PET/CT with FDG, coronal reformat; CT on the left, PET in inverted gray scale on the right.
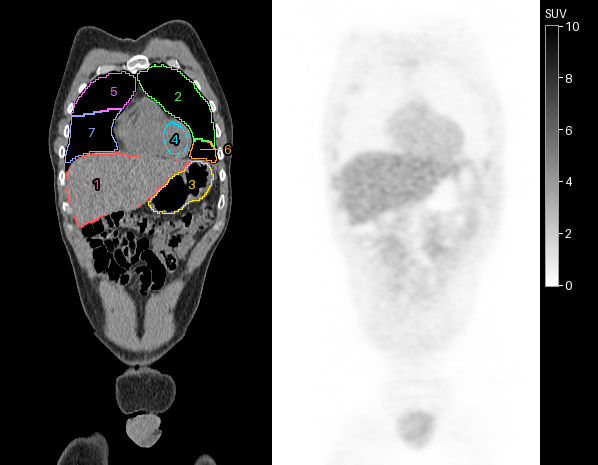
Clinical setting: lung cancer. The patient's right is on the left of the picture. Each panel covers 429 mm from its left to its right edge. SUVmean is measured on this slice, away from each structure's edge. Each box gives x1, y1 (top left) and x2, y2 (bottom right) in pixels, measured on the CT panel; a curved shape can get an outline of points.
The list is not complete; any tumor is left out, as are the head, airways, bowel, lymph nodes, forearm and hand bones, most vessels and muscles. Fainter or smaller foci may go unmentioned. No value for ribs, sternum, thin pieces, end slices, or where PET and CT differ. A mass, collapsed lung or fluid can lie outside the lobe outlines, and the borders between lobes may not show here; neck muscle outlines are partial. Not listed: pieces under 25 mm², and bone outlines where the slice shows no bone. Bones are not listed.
The plane lies in the front part of the trunk.
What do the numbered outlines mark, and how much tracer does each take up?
1: liver, SUVmean 3.0
2: left upper lobe, SUVmean 0.3, well below the liver
3: stomach, SUVmean 0.8, well below the liver
4: left ventricle, SUVmean 1.9, below the liver
5: right upper lobe, SUVmean 0.4, well below the liver
6: left lower lobe, SUVmean 0.5, well below the liver
7: right middle lobe, SUVmean 0.4, well below the liver
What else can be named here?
Right lower lobe: x1=66 y1=163 x2=69 y2=168
Myocardium: outline 165,118 178,118 190,129 191,147 182,156 165,155 157,145 155,140 156,129; SUVmean 1.9, below the liver
Right atrium: x1=118 y1=114 x2=123 y2=119
Right ventricle: x1=120 y1=97 x2=166 y2=156; SUVmean 1.9, below the liver